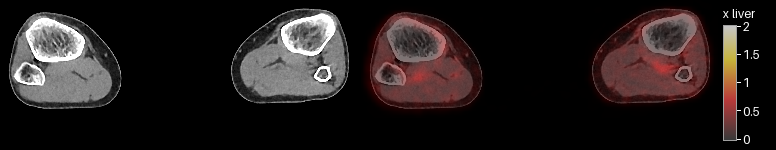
18F-FDG PET/CT, transverse slice; left: CT; right: fused PET/CT.
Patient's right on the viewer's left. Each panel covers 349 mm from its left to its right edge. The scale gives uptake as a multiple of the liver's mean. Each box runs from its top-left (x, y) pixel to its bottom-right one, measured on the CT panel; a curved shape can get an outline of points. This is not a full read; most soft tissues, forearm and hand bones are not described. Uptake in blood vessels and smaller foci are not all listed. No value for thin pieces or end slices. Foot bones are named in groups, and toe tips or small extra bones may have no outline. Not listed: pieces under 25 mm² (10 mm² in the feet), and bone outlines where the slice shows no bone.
Lower legs.
Left fibula at (315, 66) to (331, 82). Right fibula, (14, 64) to (44, 83), about 0.1 x liver. The left tibia is at (282, 14) to (334, 54), about 0.1 x liver. Right tibia (25, 17) to (84, 62): about 0.1 x liver.